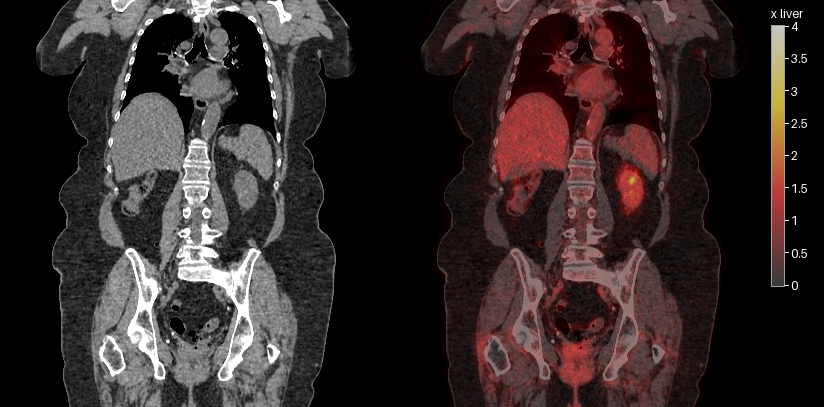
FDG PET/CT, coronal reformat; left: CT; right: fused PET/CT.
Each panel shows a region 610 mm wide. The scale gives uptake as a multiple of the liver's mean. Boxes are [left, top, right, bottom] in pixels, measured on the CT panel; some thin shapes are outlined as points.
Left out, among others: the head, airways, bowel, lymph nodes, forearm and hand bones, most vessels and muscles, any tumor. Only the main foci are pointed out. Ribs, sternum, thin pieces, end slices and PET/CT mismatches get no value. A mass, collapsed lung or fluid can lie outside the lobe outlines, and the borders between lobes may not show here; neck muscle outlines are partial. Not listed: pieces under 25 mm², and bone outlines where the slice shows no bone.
The plane lies in the middle of the trunk.
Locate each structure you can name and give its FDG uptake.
Outlined structures:
Left kidney: [233, 171, 257, 210]; mean uptake 1.5 times the liver's
Liver: [111, 94, 184, 182]; here 1.1 times the whole liver's mean
Left lower lobe: [220, 82, 275, 138]; mean uptake 0.2 times the liver's
Right lower lobe: outline 143,75 156,76 167,82 177,82 180,88 179,96 189,100 192,107 186,134 185,126 181,121 176,105 156,91 147,91 132,97 122,109 131,76; mean uptake 0.4 times the liver's
Right middle lobe: [132, 64, 172, 81]; mean uptake 0.3 times the liver's
Left upper lobe: [219, 13, 266, 84]; mean uptake 0.3 times the liver's
Right upper lobe: [133, 15, 191, 65]; mean uptake 0.3 times the liver's
Spleen: [218, 126, 272, 179]; mean uptake 0.7 times the liver's
Left atrium: [190, 70, 219, 96]; mean uptake 1.0 times the liver's
Aorta: [200, 102, 219, 141] and [209, 31, 227, 44]; mean uptake 0.9 times the liver's
Pulmonary artery: [212, 47, 225, 59] and [172, 66, 188, 72]; mean uptake 0.9 times the liver's
Left gluteus maximus: [265, 363, 286, 406] and [283, 315, 294, 349]; mean uptake 0.3 times the liver's
Right gluteus maximus: [96, 312, 99, 320]
Left gluteus medius: [251, 258, 288, 342]; mean uptake 0.3 times the liver's
Right gluteus medius: [98, 255, 131, 339]; mean uptake 0.3 times the liver's
Left gluteus minimus: [252, 315, 262, 331]
Right gluteus minimus: outline 134,287 137,288 137,306 134,314 125,331 112,336 112,332 118,327 125,314 126,306; mean uptake 0.3 times the liver's
Left psoas: [211, 182, 226, 227]; mean uptake 0.2 times the liver's
Right psoas: [161, 179, 180, 257]; mean uptake 0.2 times the liver's
Right iliopsoas: [143, 258, 154, 274]
Left ilium, acetabulum and ischium: outline 249,249 256,249 260,252 251,269 248,283 248,318 253,326 253,339 241,354 241,361 231,370 231,377 225,381 220,381 218,375 220,365 226,361 238,314 237,306 232,301 229,293 232,274 243,263; mean uptake 0.4 times the liver's
Right ilium, acetabulum and ischium: outline 126,249 134,249 137,252 143,264 144,274 156,281 157,293 150,307 150,315 154,329 157,358 164,369 163,378 155,378 155,370 150,357 140,349 138,343 132,339 130,334 129,325 138,309 139,288 132,262 125,254; mean uptake 0.4 times the liver's
Sacrum: [178, 265, 231, 292]; mean uptake 0.5 times the liver's
Left femur: [268, 344, 278, 364]; mean uptake 0.2 times the liver's
Right femur: [100, 335, 125, 375] and [129, 334, 139, 345]; mean uptake 0.2 times the liver's
Left scapula: [267, 0, 290, 22]; mean uptake 0.3 times the liver's
Right scapula: [112, 0, 136, 11]; mean uptake 0.3 times the liver's
Vertebrae (parts of 8 levels): [187, 0, 212, 8] and [214, 0, 220, 2] and [194, 9, 209, 17] and [186, 146, 207, 163] and [185, 165, 208, 183] and [183, 186, 207, 202] and [183, 208, 189, 217] and [202, 208, 210, 217] and [202, 224, 220, 239] and [179, 228, 189, 236] and [204, 239, 211, 243] and [177, 246, 217, 264]; mean uptake 0.6 times the liver's
Right ribs: [163, 9, 173, 12] and [145, 19, 152, 24] and [138, 29, 143, 34] and [132, 42, 137, 50] and [130, 57, 133, 63] and [125, 73, 130, 81] and [121, 91, 125, 99] and [114, 111, 119, 121] and [109, 138, 112, 147] and [107, 165, 110, 172] and [114, 187, 117, 191]
Left ribs: [226, 6, 238, 11] and [249, 16, 255, 21] and [257, 28, 262, 33] and [263, 42, 267, 50] and [266, 59, 269, 66] and [267, 73, 271, 82] and [271, 91, 275, 99] and [273, 108, 277, 119] and [277, 133, 279, 141] and [278, 158, 280, 166] and [274, 182, 277, 188]
Increased uptake in or close to the left kidney lies at [244, 177, 249, 183]; peak uptake 2.8 times the liver's mean.